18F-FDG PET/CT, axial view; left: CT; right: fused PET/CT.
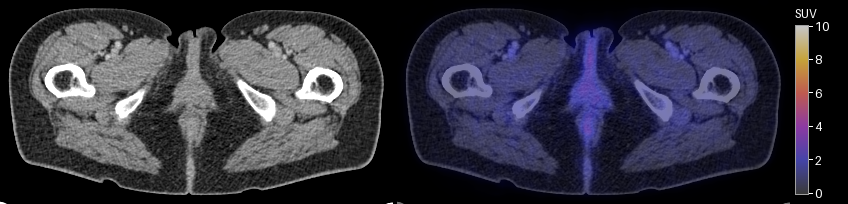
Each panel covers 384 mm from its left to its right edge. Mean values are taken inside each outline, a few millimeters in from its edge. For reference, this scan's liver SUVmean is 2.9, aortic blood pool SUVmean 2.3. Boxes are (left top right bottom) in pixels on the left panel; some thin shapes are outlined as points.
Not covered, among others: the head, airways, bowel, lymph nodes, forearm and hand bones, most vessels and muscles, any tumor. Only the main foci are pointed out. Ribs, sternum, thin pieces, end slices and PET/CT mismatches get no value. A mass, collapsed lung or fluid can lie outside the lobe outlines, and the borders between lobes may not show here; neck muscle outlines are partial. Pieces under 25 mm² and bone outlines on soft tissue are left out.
Pelvis.
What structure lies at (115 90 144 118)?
Right ischium, SUVmean 1.3.
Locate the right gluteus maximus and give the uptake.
At (53 116 155 169); SUVmean 0.8.
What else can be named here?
Left gluteus maximus: (230 118 335 170); SUVmean 0.8
Left inferior pubic (ischiopubic) ramus and ischium: (236 79 275 120); SUVmean 1.3
Left femur: (295 67 342 102); SUVmean 0.8
Right femur: (45 63 94 97); SUVmean 0.8